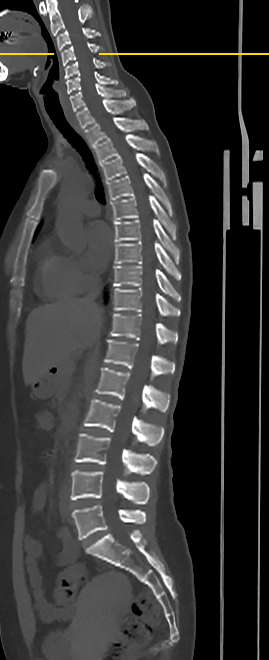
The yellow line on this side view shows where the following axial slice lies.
The slice is at C4.
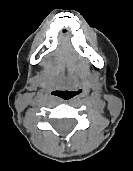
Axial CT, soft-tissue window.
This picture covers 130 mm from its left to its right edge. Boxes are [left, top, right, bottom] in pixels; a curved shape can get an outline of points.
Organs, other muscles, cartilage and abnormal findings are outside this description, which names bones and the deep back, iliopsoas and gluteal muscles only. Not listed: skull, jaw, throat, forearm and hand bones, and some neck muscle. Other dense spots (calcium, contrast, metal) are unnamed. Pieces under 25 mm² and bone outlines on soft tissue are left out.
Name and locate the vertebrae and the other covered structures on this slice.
C4 vertebra: outline 58,105 85,107 84,110 78,110 77,115 87,114 85,118 88,120 88,126 69,135 77,126 78,120 74,116 57,118 49,116 50,110 46,110 44,115 37,115 42,108 53,110 and [38, 123, 56, 133]